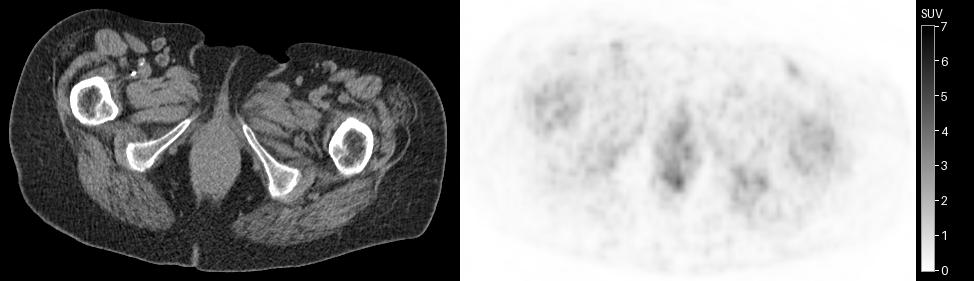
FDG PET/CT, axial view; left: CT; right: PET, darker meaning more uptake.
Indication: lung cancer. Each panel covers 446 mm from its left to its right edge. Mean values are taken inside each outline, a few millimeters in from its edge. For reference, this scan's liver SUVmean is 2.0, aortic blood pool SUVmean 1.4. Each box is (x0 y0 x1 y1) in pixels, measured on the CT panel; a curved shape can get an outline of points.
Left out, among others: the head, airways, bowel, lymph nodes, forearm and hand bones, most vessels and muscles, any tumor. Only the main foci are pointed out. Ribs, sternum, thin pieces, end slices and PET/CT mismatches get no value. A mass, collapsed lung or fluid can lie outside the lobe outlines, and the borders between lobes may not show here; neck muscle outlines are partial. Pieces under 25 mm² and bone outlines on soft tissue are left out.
Pelvic level.
| Structure | Location | Uptake |
|---|---|---|
| left gluteus maximus | (236 182 372 244) | SUVmean about 0.6 |
| right gluteus maximus | (73 133 170 228) | SUVmean about 0.6 |
| left inferior pubic (ischiopubic) ramus and ischium | outline 242,122 274,161 298,170 295,186 284,197 271,195 267,172 243,134 | SUVmean about 1.7 |
| right inferior pubic (ischiopubic) ramus and ischium | outline 185,119 192,120 149,167 137,171 130,166 126,157 128,144 155,141 | SUVmean about 1.4 |
| left femur | (329 117 372 175) | SUVmean about 1.6 |
| right femur | (70 76 117 125) | SUVmean about 1.6 |